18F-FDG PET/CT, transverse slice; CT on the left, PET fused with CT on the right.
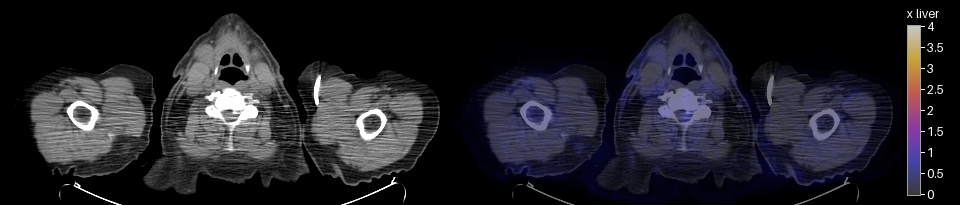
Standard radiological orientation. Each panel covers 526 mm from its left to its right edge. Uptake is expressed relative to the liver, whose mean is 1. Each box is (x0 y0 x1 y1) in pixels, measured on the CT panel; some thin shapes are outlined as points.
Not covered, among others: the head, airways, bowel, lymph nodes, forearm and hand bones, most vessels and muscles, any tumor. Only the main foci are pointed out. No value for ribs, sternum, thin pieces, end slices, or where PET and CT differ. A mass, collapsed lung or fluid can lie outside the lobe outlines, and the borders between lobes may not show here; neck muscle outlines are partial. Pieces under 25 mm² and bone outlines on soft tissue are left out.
Middle of the neck.
Structures:
Left paraspinal muscles (part): (236 125 253 148); about 0.3 x liver
Right paraspinal muscles (part): (200 126 220 147); about 0.2 x liver
Left humerus: (356 109 385 140); about 0.2 x liver
Right humerus: (68 101 98 130); about 0.4 x liver
Cervical vertebrae (parts of two levels): (207 89 258 108) and (206 105 222 116) and (231 106 256 124); about 0.4 x liver